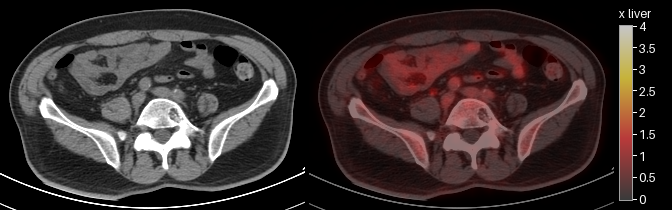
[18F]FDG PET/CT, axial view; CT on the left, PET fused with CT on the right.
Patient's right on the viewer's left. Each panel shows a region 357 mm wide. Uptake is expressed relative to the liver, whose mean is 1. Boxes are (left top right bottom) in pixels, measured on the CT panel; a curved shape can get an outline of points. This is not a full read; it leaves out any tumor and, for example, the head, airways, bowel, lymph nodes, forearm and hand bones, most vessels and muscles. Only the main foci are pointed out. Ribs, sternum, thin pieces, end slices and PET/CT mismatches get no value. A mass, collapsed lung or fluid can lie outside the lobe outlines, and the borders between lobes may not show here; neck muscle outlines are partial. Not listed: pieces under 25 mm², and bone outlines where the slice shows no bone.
Level of the iliac crests.
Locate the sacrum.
At (119 133 124 139).
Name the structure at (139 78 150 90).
Right iliac artery.
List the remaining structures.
Left iliac vein: (152 87 177 100)
Left iliopsoas muscle: (216 114 226 121)
Left psoas muscle: (196 95 217 114); about 0.3 x liver
Right iliac bone: outline 43,98 50,99 71,122 109,135 118,155 117,168 107,162 90,137 43,116 40,110; about 0.7 x liver
Left iliac bone: outline 269,80 274,82 277,89 275,98 232,124 219,154 212,160 209,156 212,131 226,119 248,108 264,83; about 0.6 x liver
Right psoas muscle: (102 98 130 120); about 0.3 x liver
Left paraspinal muscles: (171 149 206 178); about 0.3 x liver
Vertebra: (137 99 199 168); about 0.7 x liver
Right common iliac vein: (132 92 144 106)
Right gluteus medius: (48 123 101 160); about 0.3 x liver
Right iliacus muscle: (69 116 105 128)
Left gluteus medius: (224 105 268 149); about 0.2 x liver
Left iliac artery: (172 88 184 98)
Right paraspinal muscles: (122 148 159 181); about 0.3 x liver